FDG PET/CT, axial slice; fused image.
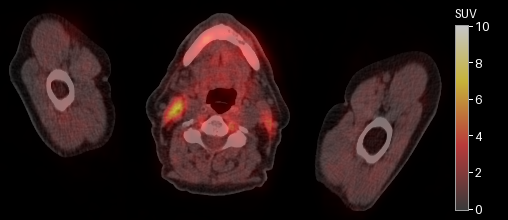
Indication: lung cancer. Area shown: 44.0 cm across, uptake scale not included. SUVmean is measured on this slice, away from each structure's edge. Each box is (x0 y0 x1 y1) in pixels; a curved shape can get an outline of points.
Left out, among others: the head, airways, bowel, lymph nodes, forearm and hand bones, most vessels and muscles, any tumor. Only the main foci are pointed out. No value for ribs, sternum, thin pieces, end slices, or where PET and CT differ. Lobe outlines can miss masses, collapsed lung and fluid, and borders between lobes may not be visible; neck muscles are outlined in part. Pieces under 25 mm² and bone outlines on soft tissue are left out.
Level of the middle cervical spine.
Structures:
Left humerus: (357 117 391 164); SUVmean about 0.6
Right humerus: (47 69 73 110); SUVmean about 1.0
Cervical vertebrae (parts of two levels): (201 116 228 135) and (182 119 192 125) and (239 126 248 132) and (186 128 198 135) and (229 131 245 142) and (184 133 203 145) and (224 139 245 147)
A focus of increased uptake lies at the level of the middle of the neck, right of the midline, in front of the spine, at (164 94 187 123); peak SUV 7.0 in this picture. Increased uptake at the level of the middle of the neck, over 4 cm in front of the spine covers (186 27 261 69) (peak SUV 4.3 in this picture). Focal uptake at the level of the middle of the neck, left of the midline, next to the spine, at (221 102 240 135): peak SUV 4.3 in this picture. A focus of increased uptake lies at the level of the middle of the neck, far left of the midline, at (261 112 274 135); peak SUV 4.3 in this picture. A focus of increased uptake lies at the level of the middle of the neck, right of the midline, next to the spine, at (197 115 206 130); peak SUV 3.6 in this picture. A focus of increased uptake lies at the level of the middle of the neck, near the midline, in front of the spine, at (203 72 228 92); peak SUV 3.0 in this picture. At the edge of a vertebra, degenerative change or muscle can take up FDG; infection, inflammation or a tumor can look the same.